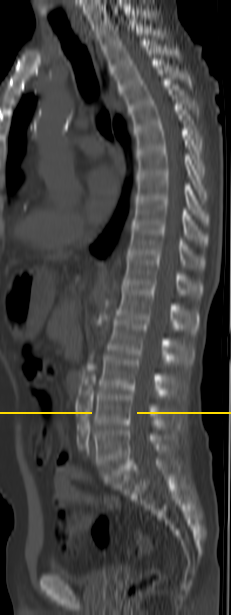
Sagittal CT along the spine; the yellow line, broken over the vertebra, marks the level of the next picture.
The line runs through the body of L4.
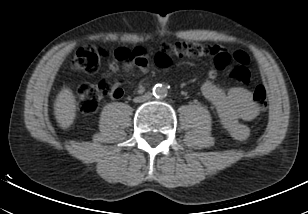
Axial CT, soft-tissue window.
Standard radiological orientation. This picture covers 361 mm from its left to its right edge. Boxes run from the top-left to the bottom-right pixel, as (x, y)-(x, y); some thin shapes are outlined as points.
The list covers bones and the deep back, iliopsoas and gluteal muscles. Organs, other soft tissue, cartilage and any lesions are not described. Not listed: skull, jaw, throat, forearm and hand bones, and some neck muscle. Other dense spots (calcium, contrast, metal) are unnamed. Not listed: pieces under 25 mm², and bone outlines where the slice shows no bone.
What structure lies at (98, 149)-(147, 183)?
Right deep back muscles.
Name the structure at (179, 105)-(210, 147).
Left psoas.
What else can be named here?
L4 vertebra: (119, 102)-(176, 173)
Left deep back muscles: (156, 153)-(205, 186)
Right psoas: (100, 103)-(131, 140)